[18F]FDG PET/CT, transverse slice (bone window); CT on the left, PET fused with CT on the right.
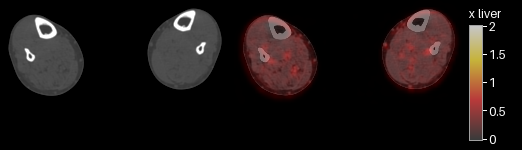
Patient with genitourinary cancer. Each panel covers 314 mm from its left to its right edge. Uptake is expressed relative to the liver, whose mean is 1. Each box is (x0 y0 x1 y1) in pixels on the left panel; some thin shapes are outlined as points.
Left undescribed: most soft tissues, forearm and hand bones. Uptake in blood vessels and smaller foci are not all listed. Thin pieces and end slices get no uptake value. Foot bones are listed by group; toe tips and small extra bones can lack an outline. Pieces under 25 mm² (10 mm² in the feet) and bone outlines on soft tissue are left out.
The slice passes through the lower legs.
[{"structure": "left fibula", "location": "(196 41 205 54)"}, {"structure": "right fibula", "location": "(24 48 35 61)"}, {"structure": "left tibia", "location": "(173 10 195 32)", "uptake": "mean uptake 0.1 times the liver's"}, {"structure": "right tibia", "location": "(34 16 56 39)", "uptake": "mean uptake 0.1 times the liver's"}]